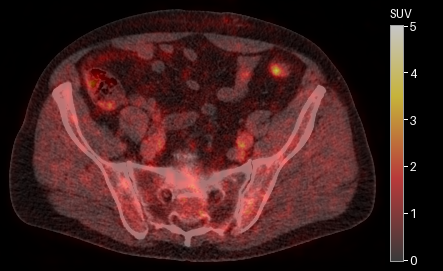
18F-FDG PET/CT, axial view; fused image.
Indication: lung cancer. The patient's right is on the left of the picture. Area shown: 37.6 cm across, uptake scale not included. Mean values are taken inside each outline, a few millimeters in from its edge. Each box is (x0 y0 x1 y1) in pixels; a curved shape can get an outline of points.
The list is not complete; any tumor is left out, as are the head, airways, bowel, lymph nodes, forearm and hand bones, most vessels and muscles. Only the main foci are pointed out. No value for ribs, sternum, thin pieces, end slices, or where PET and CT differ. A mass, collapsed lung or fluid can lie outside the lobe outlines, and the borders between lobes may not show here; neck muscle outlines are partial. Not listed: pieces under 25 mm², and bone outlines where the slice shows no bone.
Pelvis.
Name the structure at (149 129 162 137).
Right iliac artery.
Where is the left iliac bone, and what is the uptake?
Outline 317,86 324,89 324,94 316,107 309,137 279,169 255,222 239,232 237,215 240,197 251,176 249,164 257,158 272,155 283,145; mean SUV 1.3.
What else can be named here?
Right iliac vein: (140 136 159 155); mean SUV 1.4
Left iliopsoas muscle: (246 86 313 155); mean SUV 0.8
Sacrum: (128 155 250 246); mean SUV 1.1
Right gluteus maximus: (48 192 124 239); mean SUV 0.5
Left gluteus minimus: outline 323,98 332,101 335,111 321,142 304,162 286,168 310,137 317,107; mean SUV 0.8
Left gluteus maximus: outline 337,190 349,192 349,200 339,211 283,229 264,242 252,245 243,242 243,238 277,207; mean SUV 0.7
Left gluteus medius: (271 109 353 202); mean SUV 0.8
Right gluteus medius: (34 120 110 202); mean SUV 0.8
Left paraspinal muscles: (202 235 218 243)
Right paraspinal muscles: (153 229 181 242)
Right iliac bone: outline 66,81 70,83 76,117 88,142 111,163 128,163 125,167 128,179 144,220 145,234 141,239 128,231 102,170 72,140 63,123 59,104 52,92; mean SUV 1.3
Left iliac artery: (239 133 252 146)
Right iliopsoas muscle: (77 103 147 155); mean SUV 0.8
Left iliac vein: (228 146 245 160)
Right gluteus minimus: outline 52,106 58,110 62,126 87,160 79,159 60,142 52,120